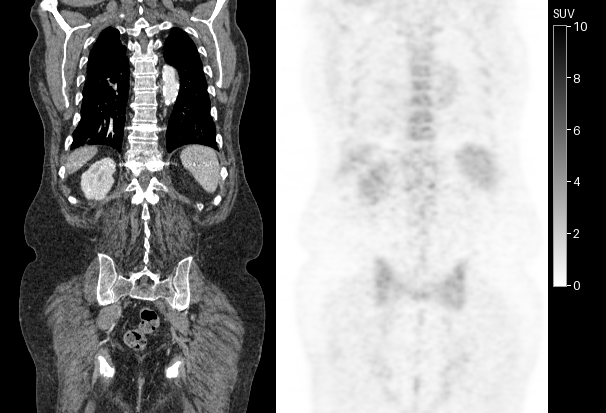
PET/CT with FDG, coronal reformat; CT on the left, PET in inverted gray scale on the right.
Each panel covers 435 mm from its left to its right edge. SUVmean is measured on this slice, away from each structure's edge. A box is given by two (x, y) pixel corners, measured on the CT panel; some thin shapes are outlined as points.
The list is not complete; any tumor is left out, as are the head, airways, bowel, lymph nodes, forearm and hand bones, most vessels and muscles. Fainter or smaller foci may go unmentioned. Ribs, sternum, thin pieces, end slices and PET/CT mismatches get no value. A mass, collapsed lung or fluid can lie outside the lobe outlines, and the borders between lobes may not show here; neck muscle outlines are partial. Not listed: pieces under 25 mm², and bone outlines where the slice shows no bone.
The plane lies in the back part of the trunk.
Right kidney, (81, 157)-(114, 200), SUVmean 2.3. Liver, (66, 146)-(96, 173), SUVmean 2.0. Left lower lobe (163, 53)-(217, 151): SUVmean 0.7. The right lower lobe is at (72, 63)-(128, 149), SUVmean 0.8. Left upper lobe, (163, 26)-(200, 59), SUVmean 0.5. Right upper lobe (88, 26)-(128, 76): SUVmean 0.7. The spleen is at (179, 144)-(219, 193), SUVmean 2.2. The aorta is at (162, 64)-(178, 105), SUVmean 1.5. The left deep back muscles are at (151, 197)-(191, 269) and (144, 0)-(160, 21), SUVmean 0.7. Right deep back muscles, (99, 206)-(141, 269) and (119, 0)-(137, 23), SUVmean 0.6. The left gluteus maximus is at (187, 284)-(241, 412), SUVmean 0.7. The right gluteus maximus is at (44, 276)-(95, 412), SUVmean 0.7. Left gluteus medius (190, 262)-(206, 300): SUVmean 0.7. Right gluteus medius (82, 257)-(97, 293): SUVmean 0.8. Left ilium (174, 256)-(191, 309): SUVmean 2.4. Left ischium: (165, 360)-(181, 378). Right ilium, (96, 253)-(115, 305), SUVmean 2.5. The right ischium is at (98, 355)-(114, 378), SUVmean 1.2. Sacrum, (112, 266)-(175, 306), SUVmean 2.0. Left scapula at outline (217, 0) (225, 0) (223, 1) (222, 5) (220, 6) (211, 22) (211, 28) (219, 52) (221, 74) (220, 85) (217, 84) (220, 72) (213, 36) (205, 22) (199, 20) (195, 22) (192, 18) (198, 17) (204, 20) (208, 19) (215, 8). Right scapula outline (44, 0) (56, 0) (56, 10) (69, 26) (86, 25) (73, 30) (65, 42) (62, 72) (67, 105) (62, 92) (62, 62) (66, 34) (52, 12) (41, 6) (41, 2): SUVmean 1.1. Vertebrae (parts of 16 levels) (139, 6)-(142, 13) and (120, 13)-(123, 16) and (133, 17)-(148, 26) and (145, 25)-(158, 35) and (127, 27)-(139, 35) and (132, 41)-(154, 58) and (133, 60)-(156, 74) and (133, 76)-(156, 89) and (131, 91)-(156, 105) and (132, 107)-(156, 121) and (127, 122)-(156, 138) and (126, 141)-(158, 158) and (127, 156)-(158, 175) and (127, 177)-(165, 203) and (154, 194)-(158, 202) and (131, 195)-(135, 202) and (141, 204)-(149, 218) and (145, 222)-(149, 236) and (145, 238)-(148, 250) and (143, 252)-(147, 262): SUVmean 2.2. Right ribs: (119, 27)-(124, 33) and (84, 37)-(92, 48) and (128, 41)-(133, 49) and (79, 57)-(86, 68) and (131, 57)-(133, 62) and (77, 76)-(83, 86) and (75, 92)-(81, 104) and (73, 113)-(79, 125) and (65, 136)-(70, 149) and (58, 167)-(62, 177) and (68, 197)-(74, 202). The left ribs are at (160, 22)-(169, 28) and (186, 27)-(197, 37) and (154, 39)-(160, 47) and (199, 47)-(205, 55) and (154, 55)-(156, 62) and (204, 66)-(211, 76) and (209, 86)-(214, 95) and (211, 107)-(216, 119) and (216, 134)-(222, 146) and (221, 167)-(227, 179) and (215, 196)-(220, 204) and (198, 204)-(203, 210).